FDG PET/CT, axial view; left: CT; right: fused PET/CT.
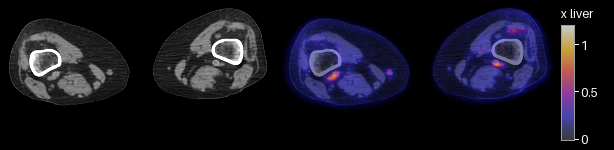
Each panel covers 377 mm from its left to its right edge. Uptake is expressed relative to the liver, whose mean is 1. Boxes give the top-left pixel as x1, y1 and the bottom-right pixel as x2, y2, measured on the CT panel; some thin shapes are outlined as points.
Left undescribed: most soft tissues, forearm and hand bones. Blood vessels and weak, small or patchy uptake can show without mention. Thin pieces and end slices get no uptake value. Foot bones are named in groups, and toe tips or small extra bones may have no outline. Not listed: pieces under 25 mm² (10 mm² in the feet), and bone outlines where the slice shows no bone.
Thighs.
On this slice:
Left femur: x1=211 y1=39 x2=243 y2=64; mean uptake 0.1 times the liver's
Right femur: x1=29 y1=49 x2=60 y2=76; mean uptake 0.1 times the liver's